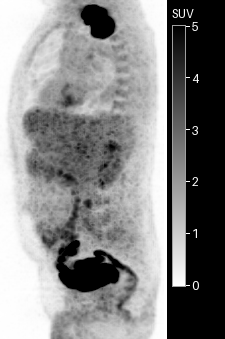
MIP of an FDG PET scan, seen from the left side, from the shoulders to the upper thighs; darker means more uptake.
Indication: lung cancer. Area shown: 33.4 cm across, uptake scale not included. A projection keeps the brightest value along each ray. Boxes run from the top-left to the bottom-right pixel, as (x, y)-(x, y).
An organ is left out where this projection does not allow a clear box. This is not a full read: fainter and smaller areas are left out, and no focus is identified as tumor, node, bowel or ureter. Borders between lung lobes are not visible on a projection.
Visible uptake, head to foot:
- Heart: (31, 73)-(94, 114); SUV up to 4.4 here
- Liver: (18, 109)-(122, 206); around SUV 3.0 as projected
- Bladder: (55, 250)-(134, 293); peak above the display maximum of SUV 5
- Kidney region: (90, 138)-(124, 195); peak above the display maximum of SUV 5
An area of increased uptake lies at the level of the chest, covering (78, 4)-(116, 39); peak above the display maximum of SUV 5.
Further increased uptake at (56, 239)-(80, 262), (69, 205)-(78, 221), (84, 199)-(91, 209) and (67, 232)-(76, 242) (brightest of these: peak above the display maximum of SUV 5) lies outside the named organs, though on this projection it may overlap them. There is also increased uptake at (62, 173)-(75, 182) and (55, 262)-(60, 267) on this projection (brightest of these: peak above the display maximum of SUV 5).